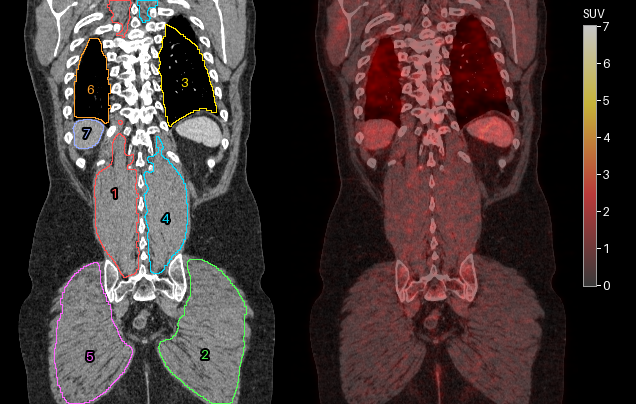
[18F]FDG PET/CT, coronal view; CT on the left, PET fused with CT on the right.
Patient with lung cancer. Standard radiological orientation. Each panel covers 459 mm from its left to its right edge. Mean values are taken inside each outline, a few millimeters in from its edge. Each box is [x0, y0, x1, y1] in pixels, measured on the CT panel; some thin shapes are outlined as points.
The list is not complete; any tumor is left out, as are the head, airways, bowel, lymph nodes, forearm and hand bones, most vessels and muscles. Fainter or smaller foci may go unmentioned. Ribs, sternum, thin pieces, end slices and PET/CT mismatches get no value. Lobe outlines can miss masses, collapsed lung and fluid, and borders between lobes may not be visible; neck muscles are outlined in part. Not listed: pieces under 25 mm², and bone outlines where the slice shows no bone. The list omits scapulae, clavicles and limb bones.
The plane lies in the back part of the trunk.
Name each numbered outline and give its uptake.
1: right deep back muscles, SUVmean about 1.0
2: left gluteus maximus, SUVmean about 0.6
3: left lower lobe, SUVmean about 1.2, below the liver
4: left deep back muscles, SUVmean about 1.0
5: right gluteus maximus, SUVmean about 0.6
6: right lower lobe, SUVmean about 1.7, similar to the liver
7: liver, SUVmean about 1.9
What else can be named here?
Left upper lobe: [167, 14, 197, 45]
Spleen: [175, 116, 221, 147]; SUVmean about 2.0, similar to the liver
Left hip bone: [169, 253, 185, 300]; SUVmean about 1.5
Right hip bone: [104, 260, 117, 300]; SUVmean about 1.4
Sacrum: [114, 265, 173, 301]; SUVmean about 1.3
Vertebrae (parts of 15 levels): [131, 4, 136, 13] and [150, 8, 155, 16] and [131, 17, 138, 26] and [145, 21, 155, 30] and [114, 23, 119, 31] and [128, 29, 142, 38] and [113, 36, 152, 52] and [115, 49, 150, 67] and [140, 64, 150, 78] and [118, 66, 134, 85] and [140, 81, 152, 103] and [119, 83, 138, 104] and [120, 106, 155, 122] and [131, 126, 158, 145] and [123, 127, 130, 134] and [148, 141, 152, 154] and [128, 144, 131, 153] and [136, 152, 143, 165] and [149, 165, 152, 170] and [139, 174, 142, 187] and [139, 197, 142, 209] and [139, 219, 144, 232] and [139, 236, 145, 248] and [140, 251, 146, 258]; SUVmean about 1.4
Right ribs: outline 93,13 100,13 101,17 94,18 93,20 84,23 77,29 77,31 74,32 76,23 and [95, 24, 111, 33] and [70, 38, 82, 50] and [103, 39, 111, 47] and [107, 51, 116, 60] and [67, 55, 77, 67] and [111, 66, 118, 76] and [64, 73, 73, 82] and [111, 83, 120, 93] and [65, 87, 72, 97] and [111, 103, 119, 110] and [64, 106, 70, 117] and [107, 126, 114, 135] and [64, 133, 71, 143] and [76, 158, 84, 167] and [97, 161, 103, 164]
Left ribs: [168, 0, 188, 7] and [158, 7, 172, 15] and [190, 17, 202, 28] and [156, 21, 164, 30] and [153, 34, 160, 43] and [200, 36, 208, 46] and [150, 48, 157, 57] and [203, 53, 212, 62] and [150, 64, 157, 73] and [209, 69, 216, 80] and [153, 81, 159, 90] and [215, 87, 220, 97] and [154, 101, 161, 108] and [220, 109, 226, 120] and [160, 121, 167, 130] and [222, 139, 227, 147] and [168, 151, 178, 162] and [208, 159, 214, 167]